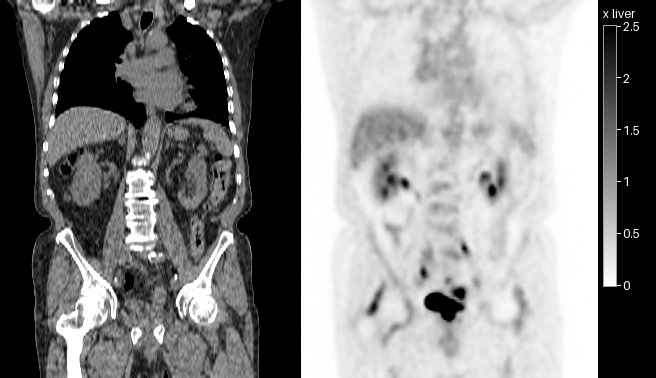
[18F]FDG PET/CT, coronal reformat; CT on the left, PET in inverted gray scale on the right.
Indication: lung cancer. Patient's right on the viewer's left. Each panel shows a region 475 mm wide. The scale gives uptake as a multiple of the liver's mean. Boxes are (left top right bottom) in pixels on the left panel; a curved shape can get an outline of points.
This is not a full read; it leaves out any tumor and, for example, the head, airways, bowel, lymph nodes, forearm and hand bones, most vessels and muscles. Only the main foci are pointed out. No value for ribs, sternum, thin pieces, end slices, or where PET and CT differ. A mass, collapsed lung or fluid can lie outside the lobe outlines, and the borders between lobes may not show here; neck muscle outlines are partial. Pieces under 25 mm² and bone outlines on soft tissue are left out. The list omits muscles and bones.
The plane lies in the middle of the trunk.
Anatomy and uptake:
- Left adrenal gland: (165 141 168 149)
- Right adrenal gland: (113 134 124 146)
- Urinary bladder: (125 300 163 315); peak above 2.5 times the liver's mean, the top of the scale
- Left kidney: (178 156 207 208); mean uptake 1.0 times the liver's
- Right kidney: (70 153 101 205); mean uptake 1.3 times the liver's
- Liver: (48 106 124 165); here 1.1 times the whole liver's mean
- Left lower lobe: (189 91 228 127) and (165 112 180 121); mean uptake 0.3 times the liver's
- Right lower lobe: (56 78 145 127); mean uptake 0.3 times the liver's
- Right middle lobe: (61 69 125 90); mean uptake 0.3 times the liver's
- Left upper lobe: (168 16 227 99); mean uptake 0.2 times the liver's
- Right upper lobe: (64 12 131 71); mean uptake 0.3 times the liver's
- Pancreas: (198 147 206 155)
- Spleen: (184 119 232 155); mean uptake 0.7 times the liver's
- Stomach: (168 128 187 140)
- Left thyroid lobe: (155 6 163 18)
- Myocardium: (180 94 193 108)
- Left atrium: (137 72 180 105); mean uptake 0.8 times the liver's
- Aorta: (142 116 160 152) and (146 31 166 46); mean uptake 0.8 times the liver's
- Left iliac artery: (148 253 165 261) and (173 275 176 280)
- Right iliac artery: (119 256 124 265) and (114 278 117 283)
- Left iliac vein: (139 250 151 258)
- Left external iliac vein: (171 281 177 290)
- Right iliac vein: (121 247 129 258) and (116 281 120 286)
- Pulmonary artery: (124 50 172 71); mean uptake 0.8 times the liver's
Increased uptake in or close to the left kidney lies at (181 175 184 177) and (188 184 194 196); highest among them: peak above 2.5 times the liver's mean, the top of the scale. On PET there is increased uptake at (83 191 85 193), (86 175 92 183) and (101 181 106 186), in or next to the right kidney (brightest of these: peak above 2.5 times the liver's mean, the top of the scale).
Further areas of uptake in the abdomen or pelvis: (152 287 163 299), (70 303 74 311), (121 269 124 274) and (162 247 164 249); brightest of these: peak above 2.5 times the liver's mean, the top of the scale.